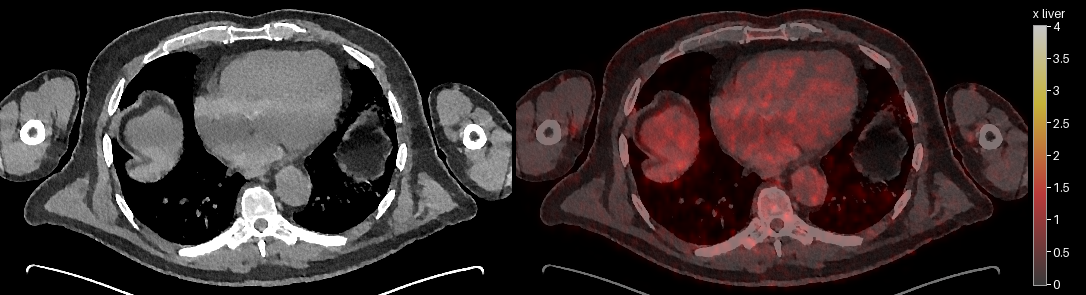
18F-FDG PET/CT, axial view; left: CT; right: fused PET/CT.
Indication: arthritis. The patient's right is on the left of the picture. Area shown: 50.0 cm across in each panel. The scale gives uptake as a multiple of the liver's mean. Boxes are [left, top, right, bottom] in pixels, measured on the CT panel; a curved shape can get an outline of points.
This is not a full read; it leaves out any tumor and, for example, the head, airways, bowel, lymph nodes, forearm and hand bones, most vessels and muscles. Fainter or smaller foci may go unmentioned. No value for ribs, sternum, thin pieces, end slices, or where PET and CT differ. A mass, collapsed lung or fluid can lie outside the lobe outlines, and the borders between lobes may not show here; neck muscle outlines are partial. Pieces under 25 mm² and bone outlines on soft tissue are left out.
Level of the lung bases and upper abdomen.
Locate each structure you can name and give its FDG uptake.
Outlined structures:
Liver: [123, 103, 183, 183]; here 1.0 times the whole liver's mean
Left lower lobe: [293, 128, 398, 233]; mean uptake 0.4 times the liver's
Right lower lobe: [118, 137, 244, 245]; mean uptake 0.3 times the liver's
Right middle lobe: outline 176,52 186,52 195,59 188,73 183,74 182,81 191,98 197,136 187,137 187,118 183,108 171,93 162,88 141,85 128,104 120,102 127,83 146,63 and [112, 145, 125, 176]; mean uptake 0.1 times the liver's
Left upper lobe: [350, 68, 390, 116] and [387, 122, 393, 131] and [333, 128, 343, 134]
Myocardium: outline 314,50 325,53 336,63 342,84 342,102 331,128 317,142 295,149 289,146 310,135 331,105 332,78 328,66 317,58 304,62 291,75 279,102 259,117 258,109 281,72 303,53; mean uptake 0.4 times the liver's
Left atrium: [234, 130, 280, 166]; mean uptake 0.9 times the liver's
Right atrium: [194, 90, 250, 154]; mean uptake 0.8 times the liver's
Left ventricle: [260, 59, 331, 145]; mean uptake 0.7 times the liver's
Right ventricle: [221, 50, 302, 114]; mean uptake 0.7 times the liver's
Aorta: [275, 165, 311, 205]; mean uptake 0.8 times the liver's
Left deep back muscles: [268, 240, 316, 262]; mean uptake 0.3 times the liver's
Right deep back muscles: [209, 241, 257, 265]; mean uptake 0.4 times the liver's
Left humerus: [464, 125, 486, 150]; mean uptake 0.1 times the liver's
Right humerus: [20, 120, 45, 145]; mean uptake 0.2 times the liver's
Sternum: [229, 25, 270, 41]
Vertebrae (parts of two levels): [227, 186, 297, 248] and [259, 241, 264, 257]; mean uptake 0.7 times the liver's
Right ribs: [143, 39, 174, 63] and [109, 79, 123, 114] and [103, 135, 111, 166] and [117, 195, 139, 229] and outline 239,218 243,221 242,226 223,245 202,254 180,254 180,250 214,240 231,229
Left ribs: [345, 46, 373, 68] and [389, 92, 400, 122] and [397, 144, 405, 171] and [375, 190, 393, 219] and outline 279,215 296,228 318,235 344,238 344,243 323,245 299,239 278,222